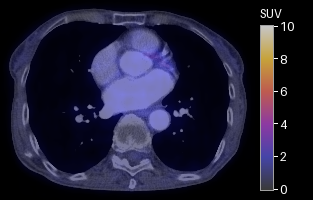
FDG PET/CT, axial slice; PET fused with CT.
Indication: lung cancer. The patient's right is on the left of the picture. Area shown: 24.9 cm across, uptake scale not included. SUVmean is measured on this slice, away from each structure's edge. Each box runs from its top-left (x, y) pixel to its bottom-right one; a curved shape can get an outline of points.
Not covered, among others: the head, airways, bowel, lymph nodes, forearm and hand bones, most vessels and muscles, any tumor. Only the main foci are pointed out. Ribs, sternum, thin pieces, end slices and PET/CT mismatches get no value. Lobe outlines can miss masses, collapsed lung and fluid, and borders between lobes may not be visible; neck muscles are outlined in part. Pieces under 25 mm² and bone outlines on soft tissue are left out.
The slice passes through the chest.
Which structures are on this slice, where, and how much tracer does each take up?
| Structure | Location | Uptake |
|---|---|---|
| left lower lobe | (152, 75) to (228, 171) | SUVmean about 0.4 |
| right lower lobe | (28, 92) to (118, 172) | SUVmean about 0.4 |
| right middle lobe | (26, 22) to (122, 101) | SUVmean about 0.3 |
| left upper lobe | (155, 25) to (225, 95) | SUVmean about 0.3 |
| left atrium | (105, 70) to (170, 111) | SUVmean about 1.5 |
| right atrium | (89, 44) to (118, 84) | SUVmean about 1.2 |
| right ventricle | (126, 30) to (159, 54) | SUVmean about 1.3 |
| aorta | (120, 52) to (148, 75) and (149, 110) to (170, 131) | SUVmean about 1.5 |
| left deep back muscles | (139, 173) to (171, 188) | SUVmean about 0.7 |
| right deep back muscles | (92, 172) to (127, 186) | SUVmean about 0.8 |
| sternum | (113, 13) to (144, 24) | - |
| vertebrae (parts of three levels) | (120, 115) to (142, 123) and (112, 135) to (150, 152) and (112, 159) to (159, 175) and (129, 179) to (134, 188) | - |
| right ribs | (46, 19) to (64, 32) and (22, 68) to (28, 83) and (23, 104) to (28, 124) and (29, 135) to (39, 154) and (43, 161) to (56, 175) and (70, 173) to (86, 180) | - |
| left ribs | (194, 30) to (210, 41) and (223, 64) to (231, 75) and (229, 84) to (235, 98) and (226, 108) to (231, 124) and (214, 141) to (224, 161) and (177, 174) to (198, 180) | - |